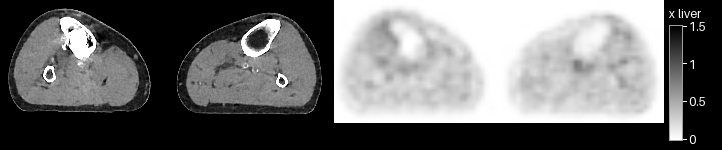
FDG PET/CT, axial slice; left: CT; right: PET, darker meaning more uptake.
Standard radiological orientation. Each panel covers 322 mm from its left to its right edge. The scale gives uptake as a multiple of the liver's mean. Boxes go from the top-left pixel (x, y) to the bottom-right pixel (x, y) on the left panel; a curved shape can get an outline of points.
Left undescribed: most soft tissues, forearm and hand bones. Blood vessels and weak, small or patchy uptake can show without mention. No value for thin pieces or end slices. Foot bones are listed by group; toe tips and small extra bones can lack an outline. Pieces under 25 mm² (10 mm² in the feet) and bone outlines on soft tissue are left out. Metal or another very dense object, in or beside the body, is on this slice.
Lower legs.
[{"structure": "left fibula", "location": "(277, 74) to (288, 86)"}, {"structure": "right fibula", "location": "(43, 66) to (54, 80)"}, {"structure": "left tibia", "location": "(241, 18) to (280, 57)", "uptake": "mean uptake 0.1 times the liver's"}, {"structure": "right tibia", "location": "(60, 17) to (96, 59)", "uptake": "mean uptake 0.1 times the liver's"}]